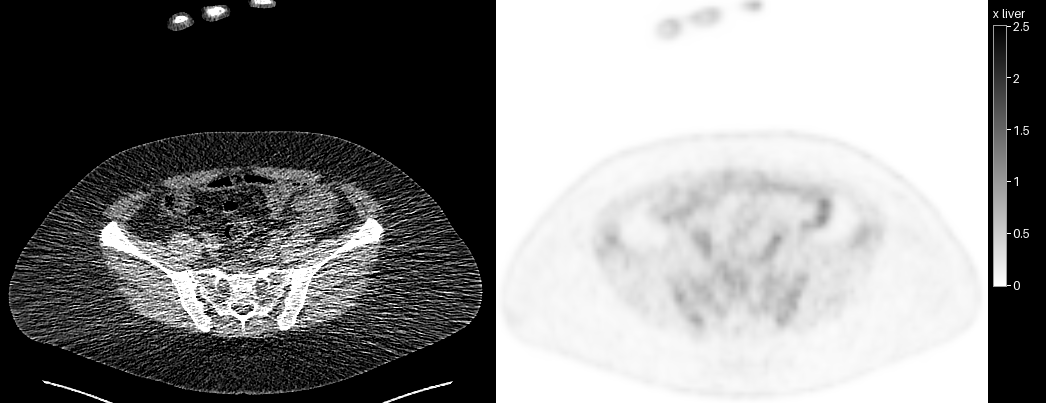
PET/CT with FDG, transverse slice; CT on the left, PET in inverted gray scale on the right.
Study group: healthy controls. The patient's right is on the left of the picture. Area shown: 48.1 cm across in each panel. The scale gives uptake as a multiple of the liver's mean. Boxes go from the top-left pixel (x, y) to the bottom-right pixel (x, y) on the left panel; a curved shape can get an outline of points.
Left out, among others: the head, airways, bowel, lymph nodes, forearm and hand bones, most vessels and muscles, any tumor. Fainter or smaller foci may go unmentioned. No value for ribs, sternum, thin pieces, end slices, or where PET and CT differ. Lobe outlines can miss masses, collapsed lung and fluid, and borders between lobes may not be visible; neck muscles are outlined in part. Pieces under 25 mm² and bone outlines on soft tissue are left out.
The slice passes through the pelvis.
Anatomy and uptake:
- Left iliac artery: (270, 238) to (280, 248)
- Right iliac artery: (203, 233) to (212, 246)
- Left iliac vein: (261, 249) to (275, 260)
- Right iliac vein: (206, 243) to (217, 255)
- Left paraspinal muscles: (247, 317) to (272, 334); about 0.2 x liver
- Right paraspinal muscles: (213, 317) to (239, 336); about 0.2 x liver
- Left gluteus maximus: (301, 281) to (363, 323); about 0.3 x liver
- Right gluteus maximus: outline (119, 286) (137, 290) (153, 300) (175, 307) (185, 315) (188, 325) (172, 325) (141, 311) (127, 302); about 0.2 x liver
- Left gluteus medius: (310, 244) to (376, 295); about 0.3 x liver
- Right gluteus medius: (104, 252) to (177, 300); about 0.3 x liver
- Left iliopsoas muscle: (280, 223) to (362, 263); about 0.3 x liver
- Right iliopsoas muscle: (132, 233) to (200, 269); about 0.3 x liver
- Left iliac bone: outline (367, 218) (372, 218) (382, 229) (379, 240) (347, 249) (321, 265) (309, 280) (305, 302) (295, 322) (289, 328) (281, 329) (278, 317) (292, 286) (292, 270) (309, 266) (348, 243); about 0.6 x liver
- Right iliac bone: outline (112, 221) (133, 246) (164, 266) (176, 272) (189, 270) (195, 299) (203, 304) (203, 312) (209, 317) (208, 331) (195, 325) (181, 303) (175, 284) (162, 269) (137, 255) (104, 245) (101, 232); about 0.6 x liver
- Sacrum: (190, 269) to (291, 328); about 0.6 x liver